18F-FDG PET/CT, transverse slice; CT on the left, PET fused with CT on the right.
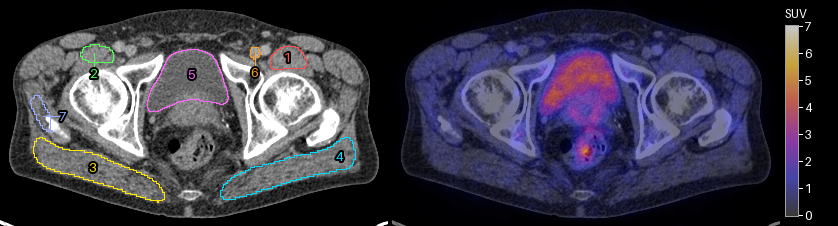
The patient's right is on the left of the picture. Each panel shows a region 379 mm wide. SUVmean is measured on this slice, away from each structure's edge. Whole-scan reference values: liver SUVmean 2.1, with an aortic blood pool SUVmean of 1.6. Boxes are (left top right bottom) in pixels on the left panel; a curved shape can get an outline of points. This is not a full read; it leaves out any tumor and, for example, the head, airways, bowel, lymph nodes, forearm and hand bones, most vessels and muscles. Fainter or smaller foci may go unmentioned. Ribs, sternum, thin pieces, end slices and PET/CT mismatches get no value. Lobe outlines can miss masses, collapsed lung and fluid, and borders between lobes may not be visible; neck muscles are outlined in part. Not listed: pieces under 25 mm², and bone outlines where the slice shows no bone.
Pelvis.
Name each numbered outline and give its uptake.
1: left iliopsoas muscle, mean SUV 0.8
2: right iliopsoas muscle, mean SUV 0.7
3: right gluteus maximus, mean SUV 0.5
4: left gluteus maximus, mean SUV 0.5
5: bladder, SUV up to 4.5 here
6: left femoral vein
7: right gluteus medius
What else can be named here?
Left femoral artery: (260 44 270 54)
Right femoral artery: (113 41 122 51)
Right femoral vein: (123 44 136 56)
Left acetabulum, superior pubic ramus and ischium: outline 220,54 262,74 262,84 254,94 254,107 258,112 265,111 286,129 279,141 248,159 244,157 247,92 242,84 227,78 221,67; mean SUV 1.0
Right acetabulum, superior pubic ramus and ischium: outline 160,54 162,64 156,75 139,88 136,133 142,154 137,156 105,139 98,133 98,126 131,107 131,92 118,78 117,69 140,65; mean SUV 1.0
Coccyx or lowest sacrum: (181 191 200 199)
Left femur: (259 72 339 144); mean SUV 0.4
Right femur: (69 69 127 126) and (46 115 66 137); mean SUV 0.4
On PET there is increased uptake at (157 89 166 100), (186 74 194 80) and (196 74 205 80), in or next to the bladder (highest among them: SUV up to 4.5 here).